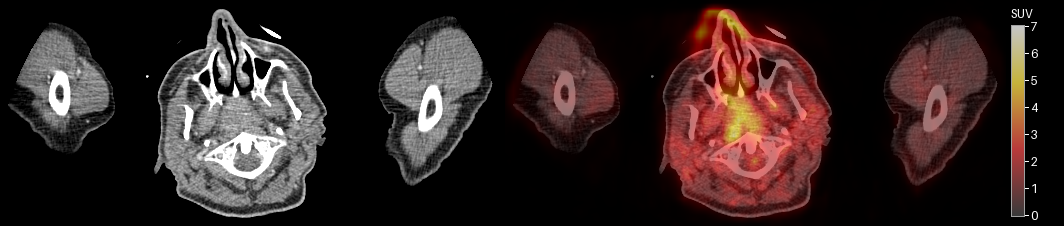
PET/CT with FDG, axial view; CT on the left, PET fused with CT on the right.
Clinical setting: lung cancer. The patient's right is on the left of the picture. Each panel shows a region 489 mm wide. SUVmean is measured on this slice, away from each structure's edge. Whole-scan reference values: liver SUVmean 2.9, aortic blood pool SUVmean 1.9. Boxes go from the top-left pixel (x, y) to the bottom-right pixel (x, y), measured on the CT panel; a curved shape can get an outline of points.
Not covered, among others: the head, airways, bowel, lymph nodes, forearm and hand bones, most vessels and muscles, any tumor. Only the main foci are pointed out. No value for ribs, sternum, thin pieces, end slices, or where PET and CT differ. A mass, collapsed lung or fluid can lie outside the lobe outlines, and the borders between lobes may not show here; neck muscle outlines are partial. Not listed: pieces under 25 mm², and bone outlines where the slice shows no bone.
Level of the upper cervical spine.
| Structure | Location | Uptake |
|---|---|---|
| left humerus | (418, 84) to (441, 131) | SUVmean about 1.0 |
| right humerus | (49, 70) to (69, 115) | SUVmean about 0.9 |
| cervical vertebrae (parts of two levels) | outline (242, 133) (274, 137) (285, 142) (272, 153) (268, 166) (252, 178) (236, 175) (220, 162) (206, 159) (207, 154) and (241, 139) to (251, 153) | SUVmean about 1.8 |
There is a focus of increased uptake at the level of the upper neck, right of the midline, next to the spine (peak SUV 5.8 in this picture), at (219, 93) to (253, 141). Focal uptake at the level of the upper neck, over 4 cm in front of the spine, at (203, 11) to (240, 37): peak SUV 5.4 in this picture. A focus of increased uptake lies at the level of the upper neck, over 4 cm in front of the spine, right of the midline, at (194, 29) to (199, 36); peak SUV 4.4 in this picture. A focus of increased uptake lies at the level of the upper neck, over 4 cm in front of the spine, near the midline, at (234, 88) to (238, 96); peak SUV 4.3 in this picture.